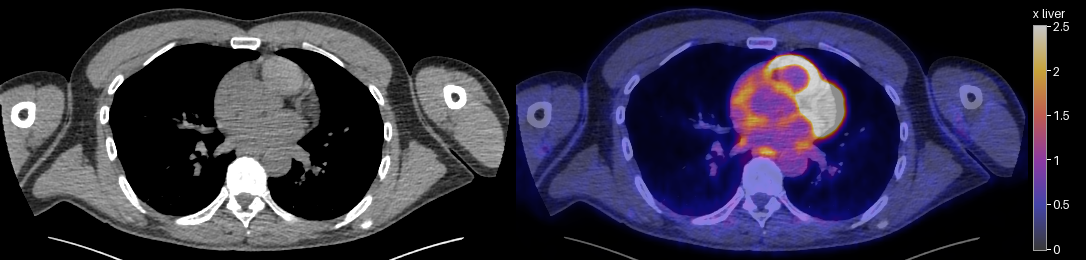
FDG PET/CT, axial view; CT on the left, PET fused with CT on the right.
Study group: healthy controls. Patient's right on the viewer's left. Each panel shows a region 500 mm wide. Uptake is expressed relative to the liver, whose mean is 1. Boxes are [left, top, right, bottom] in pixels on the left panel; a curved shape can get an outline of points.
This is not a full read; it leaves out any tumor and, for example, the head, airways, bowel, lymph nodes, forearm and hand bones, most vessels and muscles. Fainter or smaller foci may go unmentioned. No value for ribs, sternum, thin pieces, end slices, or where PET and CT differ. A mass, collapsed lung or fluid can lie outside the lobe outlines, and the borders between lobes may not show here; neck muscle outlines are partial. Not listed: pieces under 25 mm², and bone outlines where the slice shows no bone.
Chest.
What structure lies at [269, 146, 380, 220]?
Left lower lobe, mean uptake 0.3 times the liver's.
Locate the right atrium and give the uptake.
At [214, 71, 240, 113]; mean uptake 1.5 times the liver's.
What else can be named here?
Right middle lobe: [124, 67, 217, 154]; mean uptake 0.2 times the liver's
Left humerus: [443, 85, 466, 108]; mean uptake 0.3 times the liver's
Left scapula: [362, 221, 370, 226]
Left atrium: [231, 113, 296, 147]; mean uptake 1.1 times the liver's
Right ribs: [144, 44, 173, 64] and [109, 76, 122, 93] and [101, 107, 108, 123] and [107, 139, 116, 160] and [120, 178, 145, 212] and outline 223,188 227,197 208,219 191,224 181,224 177,221 206,208
Vertebrae (parts of two levels): [228, 157, 265, 195] and [228, 196, 239, 207] and [249, 198, 263, 207] and [232, 207, 262, 226]
Right lower lobe: [124, 147, 235, 215] and [209, 136, 223, 149]; mean uptake 0.3 times the liver's
Right upper lobe: [141, 44, 258, 83] and outline 133,76 123,101 123,120 149,154 124,168 109,116 116,92; mean uptake 0.2 times the liver's
Left ribs: [312, 47, 344, 66] and [369, 87, 384, 104] and [385, 124, 390, 140] and [378, 157, 388, 178] and [263, 191, 294, 221] and [334, 198, 370, 227]
Right deep back muscles: [204, 216, 242, 237]; mean uptake 0.4 times the liver's
Aorta: [235, 83, 268, 112] and [262, 152, 291, 177]; mean uptake 0.9 times the liver's
Left upper lobe: [276, 49, 383, 160]; mean uptake 0.4 times the liver's
Sternum: [231, 37, 260, 49]
Left deep back muscles: [252, 214, 293, 237]; mean uptake 0.5 times the liver's
Right ventricle: [261, 57, 303, 92]; mean uptake 1.6 times the liver's
Right humerus: [11, 101, 35, 127]; mean uptake 0.2 times the liver's